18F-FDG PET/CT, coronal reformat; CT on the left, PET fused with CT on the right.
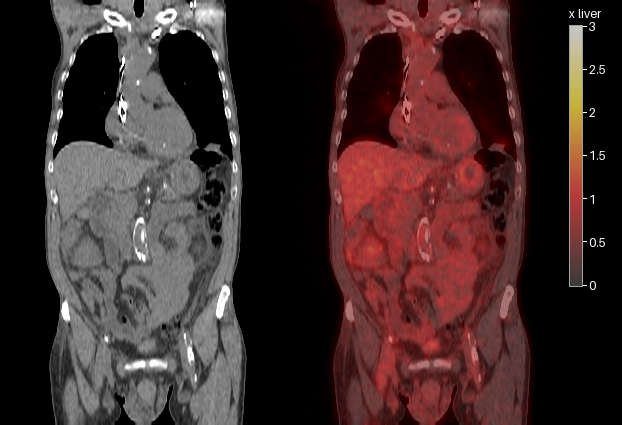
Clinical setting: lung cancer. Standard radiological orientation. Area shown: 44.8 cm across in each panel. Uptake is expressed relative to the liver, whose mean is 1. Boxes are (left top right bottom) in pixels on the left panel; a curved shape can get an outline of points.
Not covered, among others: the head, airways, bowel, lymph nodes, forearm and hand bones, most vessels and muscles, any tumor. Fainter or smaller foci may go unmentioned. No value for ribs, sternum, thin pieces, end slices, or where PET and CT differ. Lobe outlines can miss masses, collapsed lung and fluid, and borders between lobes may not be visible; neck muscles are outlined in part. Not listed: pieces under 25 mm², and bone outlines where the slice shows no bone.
The plane lies in the middle of the trunk.
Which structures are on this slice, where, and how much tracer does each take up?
| Structure | Location | Uptake |
|---|---|---|
| gallbladder | (81 197 96 211) | - |
| right kidney | (73 241 100 265) | mean uptake 0.9 times the liver's |
| liver | (55 141 157 221) | here 1.0 times the whole liver's mean |
| left lower lobe | (220 144 231 158) | - |
| right lower lobe | (54 131 111 155) | mean uptake 0.3 times the liver's |
| right middle lobe | (59 97 114 133) | mean uptake 0.3 times the liver's |
| left upper lobe | (158 31 230 146) | mean uptake 0.2 times the liver's |
| right upper lobe | (62 34 118 102) | mean uptake 0.2 times the liver's |
| pancreas | (111 197 137 233) and (160 187 178 199) | mean uptake 0.8 times the liver's |
| stomach | (168 159 198 196) | mean uptake 0.9 times the liver's |
| left thyroid lobe | (138 3 152 30) | - |
| right thyroid lobe | outline 125,0 131,6 134,18 137,19 137,24 135,24 133,19 130,18 130,16 128,15 128,12 125,8 | - |
| myocardium | outline 165,106 175,106 176,109 181,109 192,131 192,140 188,149 182,155 174,155 173,158 167,158 166,155 154,155 144,143 144,128 149,140 158,150 168,150 171,153 172,150 179,150 185,143 186,131 183,122 180,121 178,116 173,115 172,111 158,111 158,109 164,109 | mean uptake 0.7 times the liver's |
| right atrium | (104 103 140 149) | mean uptake 0.7 times the liver's |
| left ventricle | (143 112 185 152) | mean uptake 0.7 times the liver's |
| aorta | (122 50 154 121) and (134 219 146 258) | mean uptake 0.7 times the liver's |
| left external iliac or femoral artery | (184 331 193 365) | - |
| right external iliac or femoral artery | (95 337 107 371) | - |
| left external iliac or femoral vein | (180 341 188 365) | - |
| right femoral vein | (103 350 110 371) | - |
| portal and splenic vein | (103 191 129 202) and (156 191 161 196) | - |
| pulmonary artery | (139 75 161 96) | mean uptake 0.7 times the liver's |
| left iliopsoas | (194 297 217 365) | mean uptake 0.3 times the liver's |
| right iliopsoas | (73 319 94 365) | mean uptake 0.5 times the liver's |
| left ilium | (216 287 229 318) | - |
| left pubic bone near the pubic tubercle | (150 359 166 368) | - |
| right ilium | (62 303 69 321) | - |
| right pubic bone near the pubic tubercle | (132 362 144 368) and (125 366 130 368) | - |
| left clavicle | (155 9 175 24) | mean uptake 0.6 times the liver's |
| right clavicle | (104 9 129 30) | mean uptake 0.5 times the liver's |
| right ribs | (97 25 111 33) and (81 37 86 43) and (70 56 74 65) and (62 72 67 80) and (58 91 61 99) and (57 109 61 121) and (52 131 56 146) and (48 162 52 171) and (51 191 56 202) | - |
| left ribs | (172 22 175 30) and (197 31 203 40) and (213 50 217 61) and (218 72 224 80) and (223 91 227 99) and (225 109 230 118) and (229 131 235 146) and (233 162 236 171) and (231 187 236 199) | - |